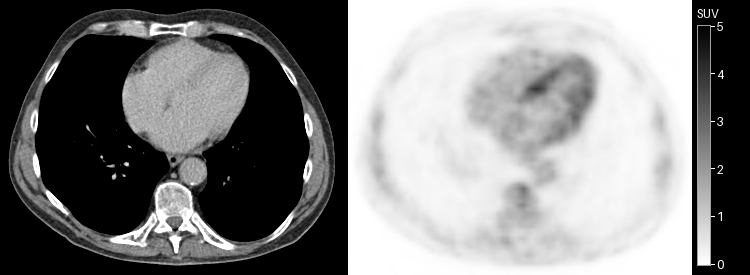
18F-FDG PET/CT, axial slice; left: CT; right: PET, darker meaning more uptake.
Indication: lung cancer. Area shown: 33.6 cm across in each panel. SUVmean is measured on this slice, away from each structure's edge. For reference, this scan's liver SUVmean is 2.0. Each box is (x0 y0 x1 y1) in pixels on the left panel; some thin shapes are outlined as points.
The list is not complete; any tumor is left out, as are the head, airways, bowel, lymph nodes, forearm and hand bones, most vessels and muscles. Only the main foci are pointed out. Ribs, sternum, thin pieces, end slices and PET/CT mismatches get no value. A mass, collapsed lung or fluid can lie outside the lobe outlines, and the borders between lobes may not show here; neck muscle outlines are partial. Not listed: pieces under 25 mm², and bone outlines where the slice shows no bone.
Thoracic level.
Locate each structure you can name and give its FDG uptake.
Left lower lobe, (199 97 307 240), SUVmean about 0.2, well below the liver. The right lower lobe is at (35 100 167 233), SUVmean about 0.3, well below the liver. The right middle lobe is at (40 36 151 113), SUVmean about 0.2, well below the liver. The left upper lobe is at outline 214,34 250,40 264,48 278,62 298,96 269,107 244,126 232,130 248,107 252,71 244,56, SUVmean about 0.2, well below the liver. Myocardium outline 223,53 244,57 251,71 251,92 238,123 222,135 211,136 208,131 227,119 239,101 243,84 239,65 233,61 223,62 196,89 173,95 172,91: SUVmean about 2.4, above the liver. Left atrium (151 108 207 150): SUVmean about 1.5, below the liver. Right atrium (119 70 165 132): SUVmean about 1.4, below the liver. The left ventricle is at (172 62 242 130), SUVmean about 2.0, similar to the liver. Right ventricle (146 39 222 93): SUVmean about 1.3, below the liver. Aorta, (179 157 207 184), SUVmean about 1.3, below the liver. The left deep back muscles are at (180 237 218 256), SUVmean about 0.8. Right deep back muscles, (140 237 171 255), SUVmean about 1.1. Sternum at (149 24 187 34). The vertebrae (parts of two levels) are at (156 182 196 232) and (169 236 181 252), SUVmean about 1.7. Right ribs at (45 63 58 83) and (31 111 38 132) and (34 156 39 176) and (46 191 67 213) and outline 152,214 156,221 142,245 111,240 140,229. Left ribs: (282 65 296 87) and (305 114 312 136) and (303 160 310 183) and outline 194,213 214,234 229,243 231,247 223,248 206,240 192,220 and (266 214 292 241).